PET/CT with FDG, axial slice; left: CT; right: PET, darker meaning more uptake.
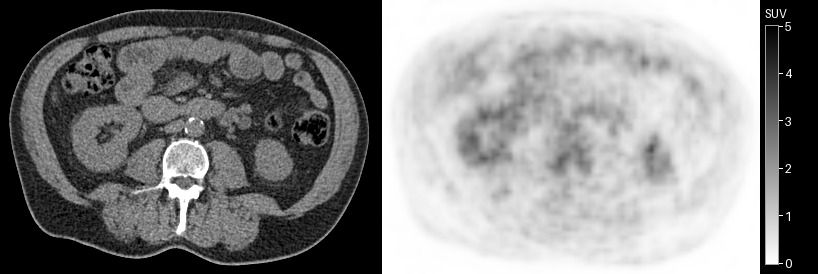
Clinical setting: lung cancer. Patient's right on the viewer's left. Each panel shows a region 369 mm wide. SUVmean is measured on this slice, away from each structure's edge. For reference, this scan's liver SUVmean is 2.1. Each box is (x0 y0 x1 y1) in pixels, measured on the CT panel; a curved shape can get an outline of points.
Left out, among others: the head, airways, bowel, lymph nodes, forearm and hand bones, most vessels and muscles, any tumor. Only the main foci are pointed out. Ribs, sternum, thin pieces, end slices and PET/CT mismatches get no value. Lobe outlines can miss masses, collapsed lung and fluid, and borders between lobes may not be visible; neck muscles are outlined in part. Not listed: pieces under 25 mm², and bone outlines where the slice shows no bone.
The slice passes through the abdomen.
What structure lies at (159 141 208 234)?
Vertebra, mean SUV 2.2.
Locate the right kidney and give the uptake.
At (72 104 142 171); mean SUV 2.3, similar to the liver.
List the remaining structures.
Left kidney: (254 139 291 180); mean SUV 2.1, similar to the liver
Right paraspinal muscles: (106 198 176 240); mean SUV 0.8
Left psoas muscle: (211 142 244 188); mean SUV 0.9
Aorta: (185 118 204 135); mean SUV 2.0, similar to the liver
Left paraspinal muscles: (189 199 254 245); mean SUV 0.9
Right psoas muscle: (126 141 162 181); mean SUV 1.1
IVC: (165 119 182 132)